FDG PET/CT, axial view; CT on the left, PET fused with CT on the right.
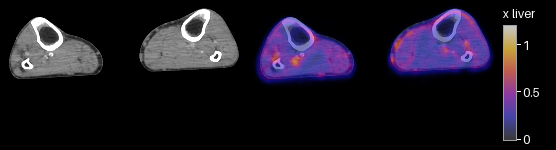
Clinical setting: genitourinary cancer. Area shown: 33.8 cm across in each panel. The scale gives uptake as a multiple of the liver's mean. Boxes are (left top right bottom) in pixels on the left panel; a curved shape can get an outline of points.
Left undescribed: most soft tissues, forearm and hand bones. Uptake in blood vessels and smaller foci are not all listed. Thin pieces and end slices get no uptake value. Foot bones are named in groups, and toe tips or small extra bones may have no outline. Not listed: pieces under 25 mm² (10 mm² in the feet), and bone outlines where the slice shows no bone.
The slice passes through the lower legs.
Left fibula: (210 51 221 61). Right fibula: (22 59 32 69). Left tibia (181 9 209 41): mean uptake 0.2 times the liver's. The right tibia is at (31 17 62 51), mean uptake 0.2 times the liver's.